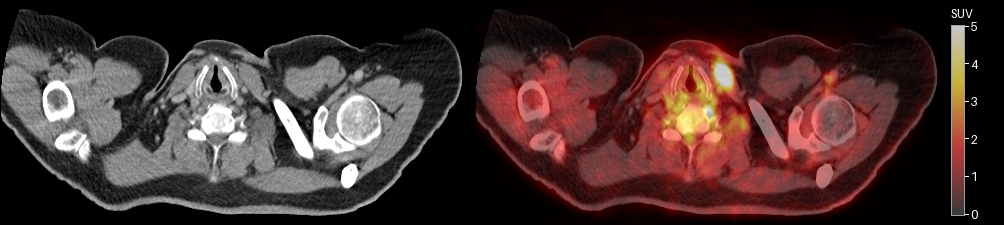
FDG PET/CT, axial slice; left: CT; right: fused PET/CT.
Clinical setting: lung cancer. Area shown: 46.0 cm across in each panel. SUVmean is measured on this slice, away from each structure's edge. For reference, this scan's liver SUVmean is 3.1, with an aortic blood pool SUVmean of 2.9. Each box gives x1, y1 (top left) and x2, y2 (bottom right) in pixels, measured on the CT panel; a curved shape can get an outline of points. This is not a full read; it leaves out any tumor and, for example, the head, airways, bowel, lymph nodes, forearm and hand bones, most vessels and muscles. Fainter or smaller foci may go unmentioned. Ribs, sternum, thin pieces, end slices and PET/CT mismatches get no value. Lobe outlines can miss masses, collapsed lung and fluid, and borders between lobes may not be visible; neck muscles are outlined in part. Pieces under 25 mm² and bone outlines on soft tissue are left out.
Level of the lower cervical spine.
| Structure | Location | Uptake |
|---|---|---|
| right lobe of the thyroid | x1=186 y1=83 x2=193 y2=97 | - |
| left paraspinal muscles (part) | x1=221 y1=145 x2=248 y2=174 | mean SUV 1.8 |
| right paraspinal muscles (part) | x1=175 y1=142 x2=205 y2=168 | mean SUV 1.3 |
| left clavicle | outline 274,98 284,103 291,113 311,147 312,156 305,156 297,150 274,106 | mean SUV 0.7 |
| right clavicle | x1=79 y1=139 x2=90 y2=158 | - |
| left humerus | x1=337 y1=96 x2=379 y2=146 | mean SUV 0.8 |
| right humerus | x1=43 y1=81 x2=74 y2=122 | mean SUV 1.4 |
| left scapula | x1=311 y1=107 x2=357 y2=153 and x1=341 y1=164 x2=357 y2=187 | mean SUV 1.4 |
| right scapula | x1=55 y1=129 x2=84 y2=151 | mean SUV 1.1 |
| cervical vertebrae (parts of two levels) | x1=201 y1=105 x2=245 y2=133 and x1=188 y1=129 x2=205 y2=138 and x1=229 y1=131 x2=245 y2=139 and x1=214 y1=146 x2=217 y2=156 | mean SUV 3.3 |
Focal uptake in the lower neck, left of the midline, in front of the spine, at x1=239 y1=63 x2=256 y2=86: peak above the display maximum of SUV 5. Focal uptake in the lower neck, left of the midline, next to the spine, at x1=230 y1=106 x2=237 y2=117: peak above the display maximum of SUV 5. Uptake next to a vertebra can come from degenerative change or muscle, though infection, inflammation or a tumor can look alike.